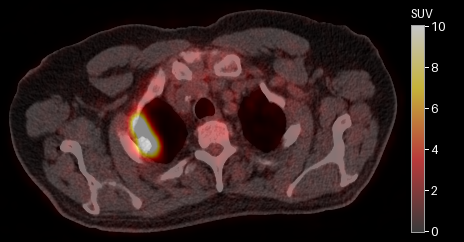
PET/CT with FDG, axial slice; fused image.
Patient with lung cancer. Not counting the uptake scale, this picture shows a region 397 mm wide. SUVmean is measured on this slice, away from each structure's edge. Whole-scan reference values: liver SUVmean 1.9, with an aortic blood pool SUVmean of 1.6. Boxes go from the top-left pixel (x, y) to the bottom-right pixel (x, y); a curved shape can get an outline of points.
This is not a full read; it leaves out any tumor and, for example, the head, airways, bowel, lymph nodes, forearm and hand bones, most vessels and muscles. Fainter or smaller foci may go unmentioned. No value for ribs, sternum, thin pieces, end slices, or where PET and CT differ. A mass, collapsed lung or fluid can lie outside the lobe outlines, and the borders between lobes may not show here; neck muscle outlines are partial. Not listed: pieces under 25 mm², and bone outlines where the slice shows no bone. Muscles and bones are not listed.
Lower neck and top of the chest.
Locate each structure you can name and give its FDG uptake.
Left upper lobe, (240, 92) to (283, 150), SUVmean 0.6, well below the liver. Right upper lobe, (146, 100) to (185, 161), SUVmean 0.5, well below the liver. Left thyroid lobe: (212, 81) to (224, 90).
Focal uptake in the chest, right of the midline, next to the right upper lobe and a right rib, at (126, 104) to (162, 160): peak above SUV 10, the top of the scale.